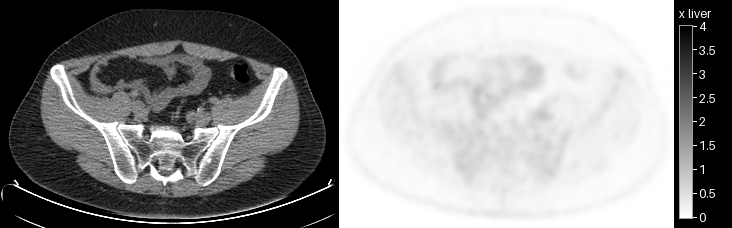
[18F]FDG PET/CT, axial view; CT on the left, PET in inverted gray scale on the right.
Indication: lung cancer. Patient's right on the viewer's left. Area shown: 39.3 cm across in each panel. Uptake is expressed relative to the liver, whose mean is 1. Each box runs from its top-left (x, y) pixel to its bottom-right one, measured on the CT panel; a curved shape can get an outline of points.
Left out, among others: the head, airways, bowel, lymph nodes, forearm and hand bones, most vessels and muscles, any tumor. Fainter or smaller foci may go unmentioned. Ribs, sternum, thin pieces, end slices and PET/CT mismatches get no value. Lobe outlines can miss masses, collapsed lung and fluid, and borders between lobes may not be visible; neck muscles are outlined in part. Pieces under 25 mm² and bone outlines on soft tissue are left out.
The slice passes through the pelvis.
| Structure | Location | Uptake |
|---|---|---|
| left iliac artery | (209, 97) to (216, 102) | - |
| right iliac artery | (131, 92) to (137, 98) | - |
| left iliac vein | (192, 111) to (209, 124) | - |
| right iliac vein | (132, 102) to (144, 115) | - |
| left deep back muscles | (171, 180) to (195, 195) | mean uptake 0.2 times the liver's |
| right deep back muscles | (136, 173) to (160, 192) | mean uptake 0.3 times the liver's |
| left gluteus maximus | (215, 159) to (262, 190) | mean uptake 0.2 times the liver's |
| right gluteus maximus | (77, 157) to (116, 185) | mean uptake 0.2 times the liver's |
| left gluteus medius | (225, 91) to (296, 164) | mean uptake 0.2 times the liver's |
| right gluteus medius | (40, 94) to (107, 160) | mean uptake 0.3 times the liver's |
| left gluteus minimus | outline (279, 95) (282, 97) (276, 114) (268, 122) (257, 126) (257, 124) (271, 112) | - |
| right gluteus minimus | (53, 84) to (74, 115) | - |
| left iliopsoas | (210, 78) to (270, 124) | mean uptake 0.2 times the liver's |
| right iliopsoas | (72, 83) to (131, 121) | mean uptake 0.3 times the liver's |
| left ilium | outline (275, 69) (283, 69) (286, 78) (280, 84) (269, 112) (261, 120) (242, 127) (233, 135) (217, 176) (206, 185) (199, 184) (196, 177) (200, 164) (217, 138) (219, 126) (237, 125) (258, 110) (270, 88) | mean uptake 0.5 times the liver's |
| right ilium | outline (56, 65) (63, 67) (72, 95) (85, 112) (99, 122) (116, 123) (116, 131) (133, 160) (136, 174) (133, 182) (124, 182) (116, 173) (106, 140) (99, 129) (64, 101) (61, 89) (51, 75) (51, 69) | mean uptake 0.6 times the liver's |
| sacrum | (118, 125) to (217, 175) and (151, 166) to (181, 184) | mean uptake 0.5 times the liver's |